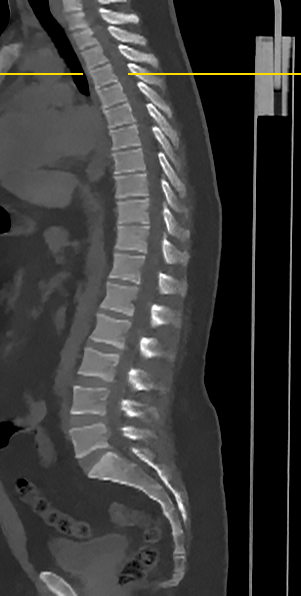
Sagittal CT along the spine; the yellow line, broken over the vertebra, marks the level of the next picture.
The slice is at T4.
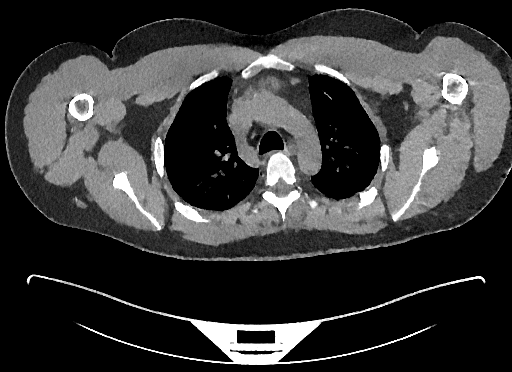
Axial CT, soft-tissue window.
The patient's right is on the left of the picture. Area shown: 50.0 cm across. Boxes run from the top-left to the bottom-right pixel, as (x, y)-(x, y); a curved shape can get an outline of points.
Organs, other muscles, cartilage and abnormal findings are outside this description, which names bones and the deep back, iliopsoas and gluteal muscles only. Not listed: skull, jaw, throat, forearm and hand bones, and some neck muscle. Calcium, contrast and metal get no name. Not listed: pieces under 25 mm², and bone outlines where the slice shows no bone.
Anatomy:
- T4 vertebra: (265, 155)-(295, 185) and (264, 194)-(298, 219)
- Part of T5: (305, 200)-(317, 207) and (252, 206)-(260, 214) and (265, 192)-(274, 196) and (290, 191)-(297, 196)
- Left 2nd rib: (318, 66)-(350, 85)
- Left 3rd rib: (380, 147)-(388, 171)
- Left 4th rib: (358, 190)-(376, 206)
- Right 2nd rib: (189, 72)-(214, 89)
- Right 3rd rib: (155, 141)-(163, 179)
- Right 4th rib: (177, 204)-(210, 222)
- Sternum: (243, 54)-(290, 76)
- Left humerus: (442, 73)-(467, 102)
- Right humerus: (69, 93)-(92, 119)
- Left scapula: outline (427, 149) (435, 149) (438, 161) (424, 174) (420, 187) (406, 210) (394, 219) (394, 215) (407, 204) (421, 179) (424, 154)
- Right scapula: outline (120, 172) (125, 174) (140, 207) (151, 215) (160, 227) (156, 228) (153, 225) (149, 218) (136, 207) (128, 194) (113, 187) (113, 179)
- Left deep back muscles: (288, 200)-(322, 223)
- Right deep back muscles: (243, 203)-(279, 226)